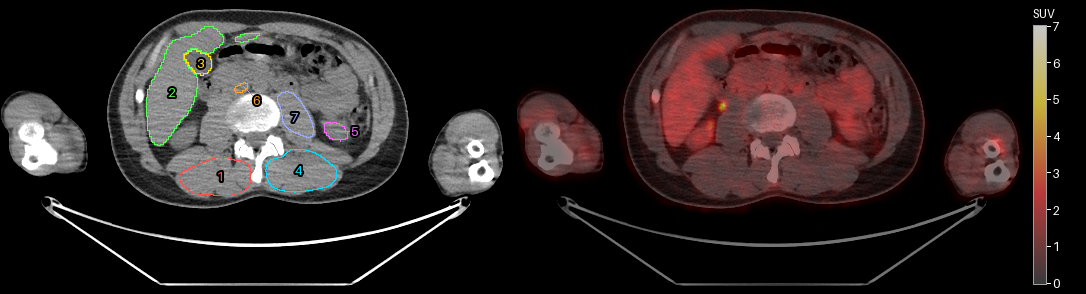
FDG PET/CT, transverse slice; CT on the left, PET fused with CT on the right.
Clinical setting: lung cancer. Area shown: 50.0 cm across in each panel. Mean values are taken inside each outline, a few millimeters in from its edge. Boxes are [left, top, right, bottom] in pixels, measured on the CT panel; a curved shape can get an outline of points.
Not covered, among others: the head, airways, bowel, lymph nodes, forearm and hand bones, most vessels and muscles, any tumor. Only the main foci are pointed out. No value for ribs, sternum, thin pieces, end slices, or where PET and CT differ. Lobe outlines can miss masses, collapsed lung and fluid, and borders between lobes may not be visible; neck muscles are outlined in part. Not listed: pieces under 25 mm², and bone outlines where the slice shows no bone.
The slice passes through the abdomen.
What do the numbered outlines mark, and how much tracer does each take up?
1: right deep back muscles, SUVmean about 0.6
2: liver, SUVmean about 1.8
3: gallbladder, SUVmean about 0.8
4: left deep back muscles, SUVmean about 0.6
5: left kidney
6: inferior vena cava
7: left psoas, SUVmean about 0.7
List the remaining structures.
Right kidney: [178, 126, 194, 142]
Pancreas: [224, 65, 253, 78]
Stomach: [240, 39, 294, 61]; SUVmean about 1.1
Aorta: [252, 77, 267, 92]
Right psoas: [200, 99, 227, 145]; SUVmean about 0.6
Vertebrae (parts of two levels): [237, 94, 278, 131] and [268, 136, 283, 154] and [234, 140, 243, 155] and outline 267,143 273,146 276,153 267,155 262,159 261,177 259,181 255,181 252,178 252,173 255,170 256,158 and [239, 146, 252, 158]
Right rib: [136, 91, 142, 102]
Further areas of uptake in the abdomen or pelvis: [203, 103, 208, 109]; peak SUV 5.6 in this picture.